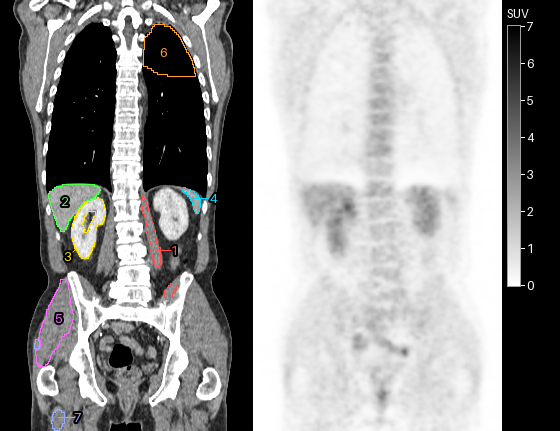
PET/CT with FDG, coronal slice; left: CT; right: PET, darker meaning more uptake.
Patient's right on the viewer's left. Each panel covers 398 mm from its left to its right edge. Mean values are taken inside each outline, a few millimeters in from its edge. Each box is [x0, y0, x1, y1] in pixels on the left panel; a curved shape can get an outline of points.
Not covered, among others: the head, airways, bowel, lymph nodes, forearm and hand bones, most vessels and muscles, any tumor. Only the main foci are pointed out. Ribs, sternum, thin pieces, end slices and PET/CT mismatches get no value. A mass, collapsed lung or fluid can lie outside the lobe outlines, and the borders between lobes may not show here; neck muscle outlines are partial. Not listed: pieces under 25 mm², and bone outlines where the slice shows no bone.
The plane lies in the back part of the trunk.
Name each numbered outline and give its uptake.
1: left psoas and iliacus, SUVmean about 0.8
2: liver, SUVmean about 2.1
3: right kidney, SUVmean about 2.5
4: spleen, SUVmean about 1.2
5: right gluteus medius, SUVmean about 0.8
6: left upper lobe, SUVmean about 0.4
7: right gluteus maximus, SUVmean about 0.6
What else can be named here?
Left kidney: [153, 187, 188, 239]; SUVmean about 2.3
Left lower lobe: [142, 66, 206, 196]; SUVmean about 0.4
Right lower lobe: [46, 69, 115, 190]; SUVmean about 0.4
Right upper lobe: [59, 22, 115, 83]; SUVmean about 0.4
Aorta: [143, 86, 145, 89]
Left deep back muscles: [135, 0, 143, 3]
Right deep back muscles: [107, 0, 120, 8]
Left gluteus maximus: [191, 412, 206, 430]; SUVmean about 0.5
Left gluteus medius: [183, 281, 223, 366]; SUVmean about 0.8
Left gluteus minimus: [186, 345, 191, 351]
Right gluteus minimus: [73, 330, 75, 336]
Right psoas: [97, 204, 113, 273]; SUVmean about 0.8
Right iliacus: [81, 279, 92, 295]
Left ilium, acetabulum and ischium: outline 183,272 192,274 192,280 185,294 180,318 178,319 178,342 184,350 188,361 178,375 178,387 175,396 173,398 167,396 151,406 148,399 159,389 163,381 165,362 167,361 170,346 167,335 163,333 165,309 168,305 174,304 179,297 179,287 181,286; SUVmean about 1.1
Right ilium, acetabulum and ischium: outline 68,272 75,272 77,275 84,299 88,302 92,300 91,325 93,329 87,335 87,351 91,358 95,385 105,397 105,404 102,406 89,396 82,396 78,383 79,375 69,361 71,352 78,342 78,309 74,303 67,278; SUVmean about 1.1
Sacrum: [92, 300, 164, 331]; SUVmean about 1.5
Right clavicle: [55, 0, 74, 8]
Left femur: [197, 367, 220, 400]; SUVmean about 0.4
Right femur: [37, 365, 57, 396]; SUVmean about 0.4
Left scapula: outline 207,0 217,0 218,2 216,8 203,24 210,76 217,97 216,102 212,98 206,47 201,28 192,20 193,15 199,15 206,8; SUVmean about 0.7
Right scapula: outline 51,17 52,19 62,19 64,21 60,27 56,28 49,39 45,62 45,78 38,111 35,107 43,81 43,67 49,35 47,22 and [29, 0, 47, 10] and [66, 13, 69, 18]; SUVmean about 0.7
Vertebrae (parts of 18 levels): [121, 0, 131, 6] and [104, 2, 111, 10] and [142, 2, 150, 8] and [117, 7, 138, 20] and [112, 19, 123, 29] and [132, 19, 141, 27] and [118, 34, 125, 50] and [131, 34, 138, 50] and [118, 51, 138, 65] and [117, 67, 136, 81] and [116, 82, 138, 96] and [115, 97, 138, 111] and [114, 112, 138, 126] and [113, 129, 138, 143] and [112, 144, 139, 160] and [112, 161, 139, 177] and [112, 180, 140, 198] and [114, 201, 139, 220] and [116, 221, 141, 243] and [117, 244, 145, 263] and [112, 266, 150, 284] and [109, 285, 150, 304]; SUVmean about 1.7
Right ribs: outline 95,6 100,6 99,10 96,10 85,20 78,23 81,20 81,17 89,9 and [103, 19, 109, 25] and [65, 34, 73, 44] and [112, 36, 117, 40] and [117, 49, 119, 53] and [58, 51, 64, 63] and [54, 69, 59, 80] and [49, 86, 55, 96] and [48, 103, 52, 115] and [46, 122, 50, 132] and [43, 142, 47, 155] and [42, 171, 45, 183] and [46, 206, 49, 215] and [56, 232, 58, 239]
Left ribs: [154, 4, 174, 21] and [145, 19, 150, 23] and [139, 34, 143, 40] and [183, 37, 190, 46] and [137, 49, 141, 55] and [193, 56, 199, 66] and [139, 64, 141, 70] and [199, 73, 203, 85] and [203, 92, 208, 102] and [204, 109, 208, 119] and [205, 126, 210, 138] and [206, 146, 210, 158] and [207, 172, 210, 185] and [203, 201, 206, 213]
On PET there is increased uptake at [92, 204, 96, 209], in or next to the right kidney (peak SUV 4.4 in this picture).